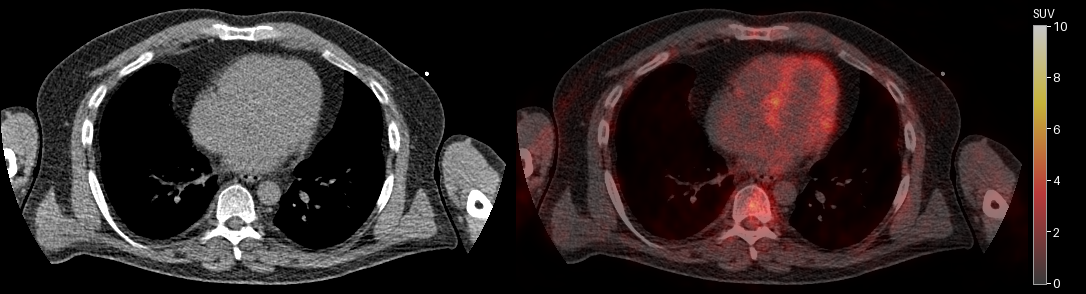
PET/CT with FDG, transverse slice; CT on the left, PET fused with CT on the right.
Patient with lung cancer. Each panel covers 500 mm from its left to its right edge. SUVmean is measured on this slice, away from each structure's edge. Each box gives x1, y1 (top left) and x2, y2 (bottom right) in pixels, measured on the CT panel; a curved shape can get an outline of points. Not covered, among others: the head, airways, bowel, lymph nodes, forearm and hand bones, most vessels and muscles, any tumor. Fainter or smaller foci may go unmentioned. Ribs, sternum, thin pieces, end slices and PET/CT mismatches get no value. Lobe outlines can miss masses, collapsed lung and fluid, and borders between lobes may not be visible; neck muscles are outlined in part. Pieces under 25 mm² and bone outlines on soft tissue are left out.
Chest.
| Structure | Location | Uptake |
|---|---|---|
| left lower lobe | x1=274 y1=141 x2=384 y2=248 | SUVmean 0.4 |
| right lower lobe | x1=101 y1=144 x2=217 y2=239 | SUVmean 0.5 |
| right middle lobe | x1=100 y1=66 x2=190 y2=154 | SUVmean 0.3 |
| left upper lobe | x1=311 y1=72 x2=382 y2=160 | SUVmean 0.2 |
| myocardium | outline 289,61 308,64 319,76 323,89 316,134 307,149 299,154 288,154 288,150 300,138 314,108 315,86 307,72 299,68 284,72 277,79 267,103 251,123 246,118 261,84 275,69 | SUVmean 3.1 |
| left atrium | x1=224 y1=127 x2=287 y2=169 | SUVmean 1.6 |
| right atrium | x1=189 y1=92 x2=245 y2=151 | SUVmean 1.0 |
| left ventricle | x1=251 y1=69 x2=314 y2=151 | SUVmean 1.9 |
| right ventricle | x1=214 y1=53 x2=288 y2=114 | SUVmean 1.6 |
| aorta | x1=257 y1=181 x2=280 y2=205 | SUVmean 1.0 |
| left deep back muscles | x1=243 y1=241 x2=287 y2=266 | SUVmean 0.9 |
| right deep back muscles | x1=183 y1=240 x2=230 y2=265 | SUVmean 0.9 |
| left humerus | x1=467 y1=190 x2=491 y2=219 | SUVmean 1.2 |
| right humerus | x1=4 y1=148 x2=16 y2=175 | - |
| sternum | x1=220 y1=25 x2=256 y2=39 | - |
| vertebrae (parts of two levels) | x1=200 y1=186 x2=260 y2=243 and x1=234 y1=247 x2=239 y2=257 | SUVmean 2.7 |
| right ribs | x1=120 y1=53 x2=151 y2=75 and x1=89 y1=87 x2=105 y2=106 and x1=83 y1=121 x2=91 y2=145 and outline 91,173 96,178 106,211 114,225 129,240 142,246 132,245 124,239 106,219 92,191 89,180 | - |
| left ribs | x1=330 y1=58 x2=356 y2=74 and x1=371 y1=83 x2=387 y2=103 and x1=389 y1=124 x2=399 y2=151 and x1=377 y1=176 x2=391 y2=212 | - |